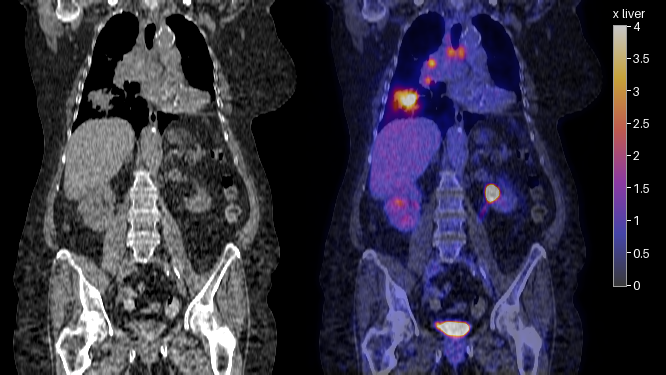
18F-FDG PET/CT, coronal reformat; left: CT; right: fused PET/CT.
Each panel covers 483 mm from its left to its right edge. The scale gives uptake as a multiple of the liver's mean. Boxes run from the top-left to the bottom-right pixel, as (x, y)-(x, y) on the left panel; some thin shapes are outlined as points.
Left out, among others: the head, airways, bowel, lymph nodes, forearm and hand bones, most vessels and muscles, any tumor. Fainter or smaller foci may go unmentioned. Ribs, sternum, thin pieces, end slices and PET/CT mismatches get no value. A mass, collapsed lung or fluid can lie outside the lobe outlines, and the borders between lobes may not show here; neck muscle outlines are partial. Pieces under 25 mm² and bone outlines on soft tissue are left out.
The plane lies in the middle of the trunk.
[{"structure": "left adrenal", "location": "(166, 150)-(173, 161)"}, {"structure": "right adrenal", "location": "(125, 153)-(132, 161)"}, {"structure": "bladder", "location": "(128, 322)-(164, 330)", "uptake": "peak above the display maximum of 4 x liver"}, {"structure": "left kidney", "location": "(184, 184)-(211, 211)", "uptake": "about 0.9 x liver"}, {"structure": "right kidney", "location": "(78, 184)-(114, 230)", "uptake": "about 1.3 x liver"}, {"structure": "liver", "location": "(64, 119)-(133, 199)", "uptake": "here 1.1 times the whole liver's mean"}, {"structure": "lower lobe of the left lung", "location": "(158, 112)-(176, 130)"}, {"structure": "lower lobe of the right lung", "location": "(110, 84)-(147, 133) and outline (82, 97) (83, 99) (81, 105) (83, 111) (80, 112) (80, 118) (83, 119) (84, 116) (93, 116) (94, 112) (96, 118) (87, 118) (86, 121) (81, 121) (80, 124) (77, 124) (72, 130) (75, 119) (78, 115) (78, 109) (80, 108) and (95, 84)-(105, 86)", "uptake": "about 0.5 x liver"}, {"structure": "middle lobe of the right lung", "location": "(84, 72)-(114, 90) and (124, 84)-(128, 86)"}, {"structure": "upper lobe of the left lung", "location": "(167, 16)-(214, 96)", "uptake": "about 0.3 x liver"}, {"structure": "upper lobe of the right lung", "location": "(90, 12)-(138, 74)", "uptake": "about 0.3 x liver"}, {"structure": "pancreas", "location": "(185, 153)-(204, 161)"}, {"structure": "spleen", "location": "(205, 119)-(208, 121)"}, {"structure": "stomach with its contents", "location": "(168, 131)-(184, 143)"}, {"structure": "heart muscle", "location": "(171, 84)-(206, 115)"}, {"structure": "left atrium", "location": "(144, 78)-(177, 105)", "uptake": "about 0.7 x liver"}, {"structure": "left ventricle", "location": "(173, 91)-(196, 105)", "uptake": "about 0.8 x liver"}, {"structure": "aorta", "location": "(141, 125)-(161, 171) and (158, 28)-(173, 43)", "uptake": "about 0.8 x liver"}, {"structure": "left iliac artery", "location": "(172, 262)-(181, 277)"}, {"structure": "left iliac vein", "location": "(176, 278)-(185, 296) and (152, 256)-(166, 265)"}, {"structure": "right iliac vein", "location": "(117, 256)-(127, 280)"}, {"structure": "portal or splenic vein", "location": "(178, 153)-(182, 155)"}, {"structure": "pulmonary artery", "location": "(161, 50)-(179, 65) and (132, 66)-(158, 77)", "uptake": "about 0.8 x liver"}, {"structure": "left gluteus medius", "location": "(228, 259)-(242, 324)", "uptake": "about 0.2 x liver"}, {"structure": "right gluteus medius", "location": "(49, 262)-(69, 336)", "uptake": "about 0.3 x liver"}, {"structure": "left gluteus minimus", "location": "(216, 275)-(227, 318)", "uptake": "about 0.2 x liver"}, {"structure": "right gluteus minimus", "location": "(66, 278)-(80, 327)", "uptake": "about 0.3 x liver"}, {"structure": "left iliopsoas muscle", "location": "outline (160, 200) (164, 203) (165, 208) (178, 228) (187, 261) (194, 272) (203, 272) (204, 269) (208, 269) (219, 256) (220, 265) (195, 296) (192, 296) (185, 278) (180, 274) (177, 266) (174, 265) (172, 256) (169, 255) (166, 249) (161, 224) (163, 212)", "uptake": "about 0.3 x liver"}, {"structure": "right iliopsoas muscle", "location": "outline (125, 197) (127, 197) (127, 230) (124, 237) (124, 246) (118, 259) (118, 265) (108, 278) (104, 290) (100, 293) (93, 283) (89, 283) (83, 269) (78, 265) (77, 259) (78, 256) (85, 256) (90, 262) (94, 262) (95, 266) (102, 265) (106, 228) (116, 215) (117, 209)", "uptake": "about 0.4 x liver"}, {"structure": "left iliac bone and acetabulum", "location": "outline (227, 244) (233, 244) (236, 247) (239, 258) (233, 258) (230, 265) (223, 272) (212, 297) (212, 311) (198, 311) (192, 321) (188, 322) (188, 327) (184, 327) (185, 312) (188, 306) (201, 293) (211, 275) (221, 265)", "uptake": "about 0.5 x liver"}, {"structure": "left ischiopubic ramus", "location": "(161, 344)-(166, 355)"}, {"structure": "right iliac bone and acetabulum", "location": "outline (59, 250) (67, 250) (68, 253) (75, 256) (78, 262) (81, 262) (85, 277) (91, 284) (94, 284) (98, 291) (105, 315) (110, 322) (112, 333) (108, 333) (107, 328) (103, 327) (100, 321) (84, 321) (81, 318) (84, 306) (81, 302) (78, 275) (75, 269) (68, 265) (66, 258) (56, 258)", "uptake": "about 0.6 x liver"}, {"structure": "right ischiopubic ramus", "location": "(130, 350)-(135, 361)"}, {"structure": "left clavicle", "location": "(183, 0)-(190, 5)"}, {"structure": "right clavicle", "location": "(108, 0)-(116, 5)"}, {"structure": "left femur", "location": "(191, 309)-(234, 374)", "uptake": "about 0.4 x liver"}, {"structure": "right femur", "location": "(56, 316)-(105, 374)", "uptake": "about 0.5 x liver"}, {"structure": "right humerus", "location": "(56, 0)-(79, 21)", "uptake": "about 0.5 x liver"}, {"structure": "vertebrae (parts of five levels)", "location": "(145, 0)-(156, 8) and (131, 172)-(155, 190) and (131, 197)-(156, 211) and (129, 216)-(157, 233) and (130, 241)-(158, 258)", "uptake": "about 0.7 x liver"}, {"structure": "right ribs", "location": "(114, 9)-(121, 15) and (98, 25)-(103, 30) and (88, 56)-(90, 65) and (84, 72)-(86, 77) and (78, 81)-(83, 90) and (76, 94)-(80, 102) and (74, 112)-(77, 121) and (67, 131)-(70, 136) and (62, 153)-(64, 161)"}, {"structure": "left ribs", "location": "(185, 16)-(191, 21) and (213, 62)-(216, 68) and (214, 75)-(217, 80) and (215, 87)-(218, 93) and (217, 100)-(222, 105) and (218, 112)-(223, 121) and (225, 131)-(227, 140) and (235, 156)-(236, 161)"}]
Increased uptake in or close to the left kidney lies at (179, 184)-(193, 202); peak above the display maximum of 4 x liver. Increased uptake in or close to the right kidney lies at (89, 200)-(96, 205); up to 2.3 x liver.
Focal uptake in the right lung field, in or next to the lower lobe of the right lung, at (83, 87)-(115, 111): peak above the display maximum of 4 x liver. A focus of increased uptake lies in the chest, near the midline, next to the upper lobe of the right lung, at (119, 56)-(130, 68); up to 3.5 x liver. A focus of increased uptake lies in the chest, left of the midline, at (139, 44)-(160, 58); up to 3.0 x liver. Focal uptake in the chest, near the midline, next to the lower lobe of the right lung and the middle lobe of the right lung, at (117, 75)-(127, 83): up to 2.6 x liver.